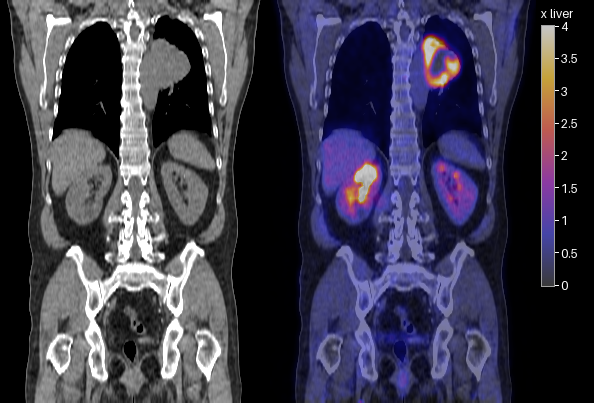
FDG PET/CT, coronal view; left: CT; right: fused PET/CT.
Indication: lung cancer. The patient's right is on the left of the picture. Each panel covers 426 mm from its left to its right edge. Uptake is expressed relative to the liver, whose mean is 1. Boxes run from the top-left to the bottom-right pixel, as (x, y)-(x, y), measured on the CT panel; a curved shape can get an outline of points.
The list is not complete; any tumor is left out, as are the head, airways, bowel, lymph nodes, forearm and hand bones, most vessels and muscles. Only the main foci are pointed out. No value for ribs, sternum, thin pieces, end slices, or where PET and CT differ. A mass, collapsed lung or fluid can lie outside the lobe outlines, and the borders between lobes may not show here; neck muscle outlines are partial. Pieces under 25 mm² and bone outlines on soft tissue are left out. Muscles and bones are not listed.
The plane lies in the back part of the trunk.
Left kidney, (160, 162)-(208, 224), mean uptake 1.2 times the liver's. Right kidney, (66, 166)-(111, 224), mean uptake 2.6 times the liver's. The liver is at (51, 128)-(105, 196), here 1.0 times the whole liver's mean. Left lower lobe (152, 50)-(211, 146): mean uptake 0.3 times the liver's. Right lower lobe, (53, 53)-(121, 155), mean uptake 0.3 times the liver's. Left upper lobe (153, 16)-(201, 55): mean uptake 0.4 times the liver's. Right upper lobe (62, 22)-(118, 80): mean uptake 0.3 times the liver's. Spleen (167, 131)-(214, 168): mean uptake 0.6 times the liver's. Aorta, (140, 56)-(158, 111), mean uptake 0.7 times the liver's.
Increased uptake in or close to the left kidney lies at (170, 166)-(173, 171), (184, 172)-(187, 177) and (188, 184)-(190, 190); brightest of these: peak uptake 2.5 times the liver's mean. On PET there is increased uptake at (75, 162)-(107, 208), in or next to the right kidney (peak over 4 x liver, where the scale ends).
Increased uptake in the chest, left of the midline, next to the left lower lobe and the left upper lobe covers (151, 34)-(190, 86) (peak over 4 x liver, where the scale ends).